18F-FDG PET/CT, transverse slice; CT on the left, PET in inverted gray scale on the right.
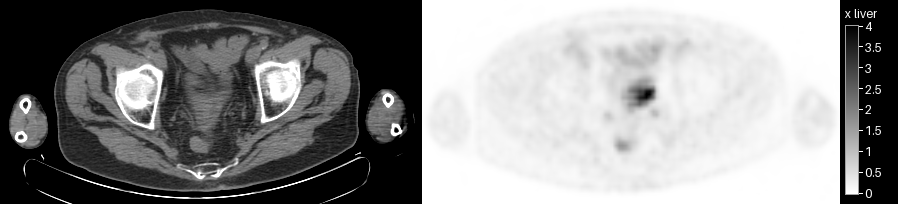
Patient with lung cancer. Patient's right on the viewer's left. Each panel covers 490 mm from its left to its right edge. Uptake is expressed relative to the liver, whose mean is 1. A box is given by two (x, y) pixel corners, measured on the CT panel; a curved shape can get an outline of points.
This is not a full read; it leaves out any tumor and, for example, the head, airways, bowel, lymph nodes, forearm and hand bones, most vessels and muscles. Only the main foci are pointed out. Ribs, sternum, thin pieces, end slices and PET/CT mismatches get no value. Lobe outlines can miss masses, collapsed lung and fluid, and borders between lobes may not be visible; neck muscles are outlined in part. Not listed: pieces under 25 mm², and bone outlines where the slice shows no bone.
Pelvic level.
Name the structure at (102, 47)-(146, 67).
Right iliopsoas muscle, about 0.4 x liver.
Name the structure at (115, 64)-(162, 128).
Right iliac bone and acetabulum, about 0.3 x liver.
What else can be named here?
Left femur: (275, 81)-(281, 85)
Right gluteus medius: (66, 71)-(99, 121); about 0.3 x liver
Right femur: (130, 81)-(149, 97)
Left iliopsoas muscle: (263, 39)-(311, 60); about 0.3 x liver
Right gluteus maximus: outline (90, 127) (110, 128) (125, 134) (169, 162) (177, 171) (167, 173) (120, 159) (98, 140); about 0.3 x liver
Right external iliac or femoral artery: (144, 49)-(152, 57)
Sacrum: outline (235, 158) (237, 163) (224, 169) (216, 177) (207, 173) (202, 178) (198, 178) (191, 172) (177, 167) (181, 164) (191, 169) (200, 164) (215, 163) (224, 168); about 0.2 x liver
Left external iliac or femoral vein: (246, 47)-(260, 64)
Left gluteus minimus: outline (318, 55) (324, 57) (319, 88) (302, 109) (285, 116) (301, 93); about 0.3 x liver
Left gluteus maximus: outline (321, 116) (326, 116) (327, 120) (315, 131) (310, 141) (299, 149) (252, 169) (241, 167) (255, 150) (277, 133); about 0.3 x liver
Left iliac bone and acetabulum: (256, 60)-(301, 122); about 0.2 x liver
Left gluteus medius: (304, 57)-(346, 116); about 0.3 x liver
Right external iliac or femoral vein: (152, 53)-(165, 67)
Right gluteus minimus: outline (92, 69) (97, 71) (102, 87) (124, 118) (112, 114) (91, 94) (88, 78); about 0.4 x liver
Left external iliac or femoral artery: (259, 40)-(267, 49)
Further areas of uptake in the abdomen or pelvis: (209, 86)-(232, 105); peak above the display maximum of 4 x liver.